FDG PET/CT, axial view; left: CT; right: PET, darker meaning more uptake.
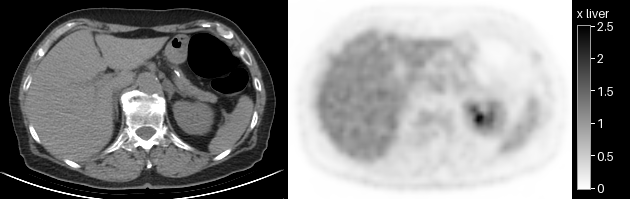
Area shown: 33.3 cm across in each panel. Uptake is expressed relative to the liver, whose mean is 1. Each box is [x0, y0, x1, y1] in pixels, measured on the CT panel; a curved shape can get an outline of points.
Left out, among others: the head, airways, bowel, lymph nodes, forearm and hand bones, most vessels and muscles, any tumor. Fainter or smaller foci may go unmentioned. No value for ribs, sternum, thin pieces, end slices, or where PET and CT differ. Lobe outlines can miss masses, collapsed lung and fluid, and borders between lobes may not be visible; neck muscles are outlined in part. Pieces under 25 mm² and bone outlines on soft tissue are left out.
Abdominal level.
The left adrenal is at [166, 82, 181, 97]. Right adrenal: [113, 96, 117, 116]. Left kidney, [172, 101, 212, 134], about 1.4 x liver. Liver, [27, 29, 166, 160], mean uptake on this slice 1.0 times the whole liver's mean. Pancreas at [176, 75, 216, 102]. Spleen [209, 96, 253, 154]: about 0.7 x liver. The stomach with its contents is at [164, 35, 189, 64], about 0.5 x liver. Aorta [138, 73, 160, 93]: about 0.8 x liver. IVC: [113, 80, 130, 91]. Portal or splenic vein at [102, 74, 111, 81]. Left paraspinal muscles [153, 148, 203, 174]: about 0.3 x liver. Right paraspinal muscles, [89, 151, 143, 178], about 0.3 x liver. The vertebrae (parts of two levels) are at [122, 103, 169, 151] and [147, 162, 150, 167], about 0.7 x liver. Right ribs at [35, 52, 41, 58] and [24, 76, 30, 90] and [30, 127, 38, 142] and [107, 130, 128, 151] and [65, 160, 79, 167]. Left ribs: [241, 49, 251, 64] and [255, 79, 260, 90] and [251, 113, 257, 128] and [170, 134, 189, 148] and [215, 151, 229, 160].
Increased uptake in or close to the left kidney lies at [188, 115, 194, 122]; up to 2.4 x liver.